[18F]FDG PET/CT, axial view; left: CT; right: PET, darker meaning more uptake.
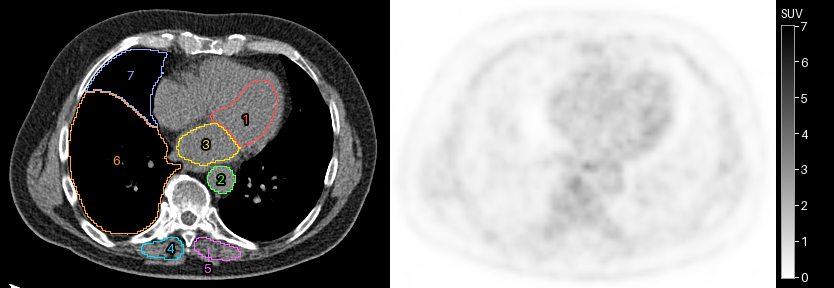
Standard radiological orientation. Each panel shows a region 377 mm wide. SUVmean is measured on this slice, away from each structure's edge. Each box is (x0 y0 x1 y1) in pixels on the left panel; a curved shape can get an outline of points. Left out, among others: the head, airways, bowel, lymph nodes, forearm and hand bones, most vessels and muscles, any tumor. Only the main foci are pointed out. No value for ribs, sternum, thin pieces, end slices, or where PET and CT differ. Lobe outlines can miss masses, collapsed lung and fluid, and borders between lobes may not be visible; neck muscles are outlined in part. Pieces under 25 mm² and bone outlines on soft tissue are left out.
Chest.
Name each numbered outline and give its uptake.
1: left ventricle, SUVmean about 1.3
2: aorta, SUVmean about 1.3
3: left atrium, SUVmean about 1.1
4: right deep back muscles, SUVmean about 0.7
5: left deep back muscles, SUVmean about 0.7
6: right lower lobe, SUVmean about 0.5
7: right middle lobe, SUVmean about 0.3
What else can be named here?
Left lower lobe: (219 144 330 240); SUVmean about 0.5
Left upper lobe: (262 55 332 153); SUVmean about 0.3
Myocardium: outline 256,70 266,70 280,80 286,106 277,136 264,148 244,153 241,147 258,140 276,113 278,95 273,84 266,79 253,80 229,105 210,114 208,109 236,81; SUVmean about 1.4
Right atrium: (151 77 204 129); SUVmean about 1.1
Right ventricle: (182 58 255 109); SUVmean about 1.2
Sternum: (193 37 219 53)
Vertebrae (parts of two levels): (159 175 213 237) and (182 232 195 245)
Right ribs: (77 49 121 99) and (59 126 67 162) and (64 177 76 205) and outline 163,205 171,215 156,236 149,240 133,242 136,235 147,230 158,220 and (82 221 113 246)
Left ribs: (290 52 317 82) and (330 103 338 134) and (324 158 337 185) and (287 207 318 242) and outline 212,208 231,232 252,243 253,248 221,238 208,218